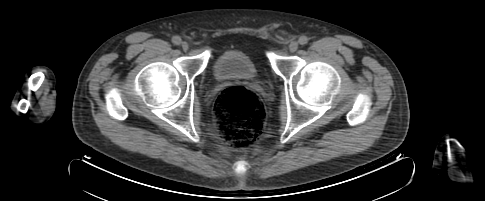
CT, axial slice, soft-tissue window.
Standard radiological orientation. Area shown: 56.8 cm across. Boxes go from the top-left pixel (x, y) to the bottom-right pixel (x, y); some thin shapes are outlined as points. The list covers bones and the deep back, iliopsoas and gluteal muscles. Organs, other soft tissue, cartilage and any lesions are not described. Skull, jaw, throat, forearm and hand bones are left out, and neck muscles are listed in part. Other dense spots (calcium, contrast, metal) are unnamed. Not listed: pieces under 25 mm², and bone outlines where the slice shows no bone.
Pelvis.
| Structure | Location |
|---|---|
| left hip bone around the acetabulum | outline (269, 53) (303, 60) (303, 71) (299, 70) (292, 78) (293, 90) (316, 103) (327, 103) (329, 107) (284, 142) (280, 139) (288, 119) (285, 85) (282, 77) (274, 70) |
| right hip bone around the acetabulum | outline (205, 51) (209, 51) (206, 64) (192, 82) (191, 115) (198, 137) (194, 141) (158, 117) (153, 110) (169, 104) (185, 92) (186, 79) (174, 69) (173, 62) |
| coccyx or lowest sacrum | (235, 161) to (245, 172) |
| left femur | (297, 62) to (340, 106) and (348, 94) to (368, 124) |
| right femur | (134, 62) to (180, 108) and (107, 89) to (126, 119) |
| left gluteus maximus | outline (376, 119) (381, 122) (377, 137) (360, 149) (276, 175) (267, 176) (262, 173) (263, 167) (291, 148) |
| right gluteus maximus | outline (101, 118) (183, 146) (216, 164) (221, 172) (214, 177) (202, 175) (126, 148) (102, 131) (99, 124) |
| left gluteus medius | (372, 86) to (385, 110) |
| right gluteus medius | (90, 80) to (106, 107) |
| left iliopsoas | (305, 38) to (340, 60) |
| right iliopsoas | (141, 39) to (172, 57) |